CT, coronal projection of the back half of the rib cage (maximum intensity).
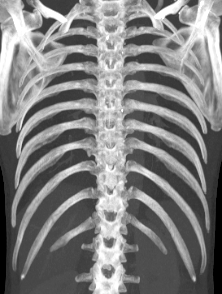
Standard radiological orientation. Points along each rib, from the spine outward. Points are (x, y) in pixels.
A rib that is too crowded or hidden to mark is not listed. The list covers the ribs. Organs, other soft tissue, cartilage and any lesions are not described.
Right 3rd rib: (82, 31)
Left 3rd rib: (140, 30)
Right 4th rib: (82, 49)
Left 4th rib: (140, 50)
Right 5th rib: (81, 66) (60, 70)
Left 5th rib: (140, 67) (160, 69)
Right 6th rib: (81, 85) (60, 87) (39, 98)
Left 6th rib: (139, 86) (160, 89) (181, 97)
Right 7th rib: (81, 104) (60, 107) (39, 116)
Left 7th rib: (139, 106) (160, 111) (181, 120)
Right 8th rib: (81, 123) (60, 128) (39, 139)
Left 8th rib: (139, 126) (160, 133) (181, 144)
Right 9th rib: (81, 144) (60, 151) (40, 164)
Left 9th rib: (139, 145) (160, 155) (182, 170)
Right 10th rib: (81, 166) (61, 176) (40, 196)
Left 10th rib: (140, 168) (161, 183) (182, 204)
Right 11th rib: (82, 194) (61, 209) (39, 241)
Left 11th rib: (140, 195) (161, 213) (180, 245)
Right 12th rib: (81, 228) (60, 242)
Left 12th rib: (140, 225) (160, 243)